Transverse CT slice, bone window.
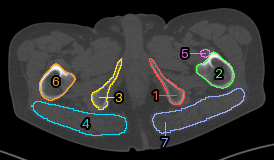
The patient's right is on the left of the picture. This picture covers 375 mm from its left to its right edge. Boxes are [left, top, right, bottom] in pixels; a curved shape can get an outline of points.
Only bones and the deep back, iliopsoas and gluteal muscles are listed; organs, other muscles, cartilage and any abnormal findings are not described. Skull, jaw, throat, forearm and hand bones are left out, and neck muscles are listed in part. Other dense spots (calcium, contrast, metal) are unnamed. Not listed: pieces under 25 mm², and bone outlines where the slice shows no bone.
The slice passes through the pelvis.
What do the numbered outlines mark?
1: left inferior pubic (ischiopubic) ramus and ischium
2: left femur
3: right inferior pubic (ischiopubic) ramus and ischium
4: right gluteus maximus
5: left iliopsoas
6: right femur
7: left gluteus maximus
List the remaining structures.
Right iliopsoas: [60, 62, 63, 65]